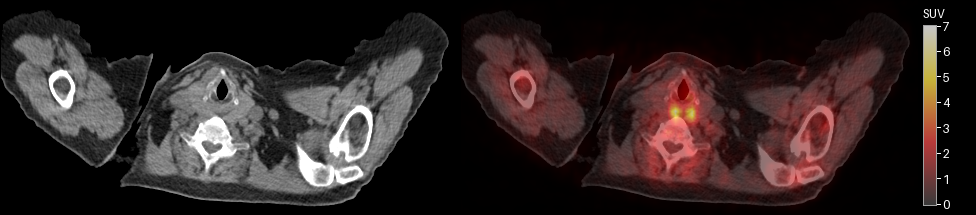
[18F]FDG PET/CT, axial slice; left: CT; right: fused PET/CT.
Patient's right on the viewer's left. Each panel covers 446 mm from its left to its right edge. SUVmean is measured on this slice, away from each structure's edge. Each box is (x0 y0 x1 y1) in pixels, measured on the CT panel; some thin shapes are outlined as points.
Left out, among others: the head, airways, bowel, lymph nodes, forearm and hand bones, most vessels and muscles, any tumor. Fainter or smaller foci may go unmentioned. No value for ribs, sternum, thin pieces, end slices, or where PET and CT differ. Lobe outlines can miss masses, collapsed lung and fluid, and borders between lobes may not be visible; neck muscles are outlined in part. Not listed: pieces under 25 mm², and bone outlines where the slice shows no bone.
Level of the lower cervical spine.
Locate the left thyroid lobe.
At (233 107 244 117).
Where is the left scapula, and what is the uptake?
At (331 158 361 183); SUVmean 1.7.
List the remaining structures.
Left humerus: (330 103 372 162); SUVmean 1.5
Right deep back muscles (part): (174 146 200 173); SUVmean 1.5
Cervical vertebrae (parts of two levels): (206 118 225 126) and outline 201,123 207,124 206,129 217,132 217,127 227,127 230,142 247,143 247,148 230,156 218,157 206,170 200,152 181,136 185,132 193,137; SUVmean 2.0
Right humerus: (49 69 74 107); SUVmean 1.5
Right thyroid lobe: (194 98 201 109) and (193 87 201 94)
Left deep back muscles (part): (214 157 242 180); SUVmean 1.8
Left clavicle: (299 149 333 185); SUVmean 1.3
Focal uptake in the lower neck, left of the midline, next to the spine, at (208 94 235 122): peak SUV 6.3 in this picture.